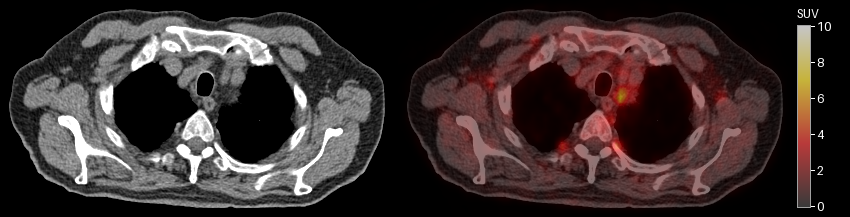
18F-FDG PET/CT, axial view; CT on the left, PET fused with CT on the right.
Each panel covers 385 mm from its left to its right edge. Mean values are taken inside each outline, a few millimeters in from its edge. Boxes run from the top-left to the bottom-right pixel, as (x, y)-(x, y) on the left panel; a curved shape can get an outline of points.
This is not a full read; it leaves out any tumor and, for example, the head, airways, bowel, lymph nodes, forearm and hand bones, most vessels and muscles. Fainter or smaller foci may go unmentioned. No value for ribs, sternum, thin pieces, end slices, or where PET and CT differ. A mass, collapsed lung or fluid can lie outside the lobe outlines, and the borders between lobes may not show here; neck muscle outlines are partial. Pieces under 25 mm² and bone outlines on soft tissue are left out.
Chest.
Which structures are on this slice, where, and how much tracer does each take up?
The upper lobe of the left lung is at (217, 66)-(293, 159), mean SUV 0.4. Upper lobe of the right lung (115, 63)-(194, 150): mean SUV 0.4. Left paraspinal muscles, (200, 160)-(225, 181), mean SUV 0.6. The right paraspinal muscles are at (160, 157)-(188, 178), mean SUV 0.8. The right clavicle is at (163, 40)-(180, 51). Left scapula at outline (329, 128) (340, 128) (342, 132) (327, 140) (320, 157) (303, 173) (301, 180) (310, 188) (308, 192) (294, 192) (292, 174) (283, 178) (270, 176) (257, 188) (259, 180) (269, 169) (283, 166) (298, 170) (313, 160). Right scapula outline (66, 115) (77, 121) (82, 137) (91, 147) (106, 150) (115, 157) (118, 163) (116, 165) (113, 162) (115, 159) (109, 156) (91, 155) (86, 159) (86, 182) (78, 183) (76, 178) (82, 171) (82, 165) (76, 152) (75, 138) (73, 133) (58, 121) (60, 116): mean SUV 1.1. Sternum: (173, 26)-(241, 53). The vertebrae (parts of two levels) are at (182, 111)-(213, 141) and (181, 145)-(188, 150) and outline (177, 147) (188, 151) (192, 156) (202, 156) (213, 151) (211, 155) (200, 159) (197, 163) (194, 182) (189, 179) (191, 176) (191, 162) (178, 152) and (203, 147)-(211, 153) and (163, 153)-(173, 161) and (214, 157)-(225, 169), mean SUV 2.3. Right ribs at (132, 45)-(154, 70) and (101, 86)-(111, 113) and (106, 128)-(122, 147) and (151, 155)-(162, 161). Left ribs at (252, 42)-(271, 64) and (294, 86)-(305, 109) and (291, 126)-(304, 149) and outline (214, 141) (236, 162) (258, 167) (271, 166) (259, 172) (235, 170) (220, 156) (213, 146).
Focal uptake in the chest, left of the midline, next to the upper lobe of the left lung, at (214, 67)-(240, 106): SUV up to 6.9 here. A focus of increased uptake lies in the chest, left of the midline, next to the upper lobe of the left lung and a left rib, at (214, 138)-(224, 151); SUV up to 4.4 here. There is a focus of increased uptake in the chest, right of the midline, next to the upper lobe of the right lung and the spine (SUV up to 3.9 here), at (161, 142)-(169, 151). There is a focus of increased uptake in the chest, left of the midline, next to the spine and the upper lobe of the left lung (SUV up to 3.8 here), at (206, 109)-(216, 125). Focal uptake in the chest, right of the midline, at (91, 80)-(94, 87): SUV up to 3.1 here. Uptake next to a vertebra can come from degenerative change or muscle, though infection, inflammation or a tumor can look alike.